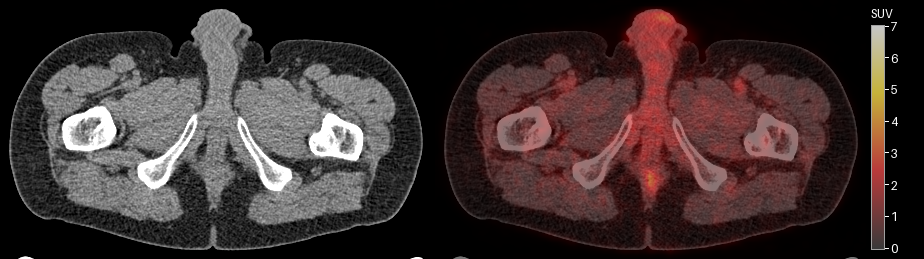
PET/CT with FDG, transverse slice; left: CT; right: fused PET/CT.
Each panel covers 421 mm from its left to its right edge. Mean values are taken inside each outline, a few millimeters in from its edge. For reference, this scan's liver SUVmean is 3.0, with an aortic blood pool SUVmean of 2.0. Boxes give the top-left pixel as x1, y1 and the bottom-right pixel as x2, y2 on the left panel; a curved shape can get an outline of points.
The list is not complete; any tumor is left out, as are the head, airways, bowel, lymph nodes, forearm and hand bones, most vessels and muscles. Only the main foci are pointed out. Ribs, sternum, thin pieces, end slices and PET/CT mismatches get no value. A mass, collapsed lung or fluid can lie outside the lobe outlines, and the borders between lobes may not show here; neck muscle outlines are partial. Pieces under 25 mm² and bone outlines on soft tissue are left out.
Pelvis.
[{"structure": "left gluteus maximus", "location": "x1=251 y1=173 x2=363 y2=223", "uptake": "SUVmean about 0.7"}, {"structure": "right gluteus maximus", "location": "x1=58 y1=162 x2=180 y2=218", "uptake": "SUVmean about 0.7"}, {"structure": "right iliopsoas", "location": "x1=107 y1=100 x2=118 y2=112"}, {"structure": "left inferior pubic (ischiopubic) ramus and ischium", "location": "outline 238,117 243,119 250,138 261,152 290,171 290,178 280,190 268,189 262,182 236,126", "uptake": "SUVmean about 0.8"}, {"structure": "right inferior pubic (ischiopubic) ramus and ischium", "location": "outline 193,114 197,116 194,132 175,159 166,181 158,187 147,186 139,178 139,165 163,156 175,145", "uptake": "SUVmean about 0.8"}, {"structure": "left femur", "location": "x1=310 y1=113 x2=363 y2=159", "uptake": "SUVmean about 0.9"}, {"structure": "right femur", "location": "x1=62 y1=106 x2=116 y2=150", "uptake": "SUVmean about 0.8"}]